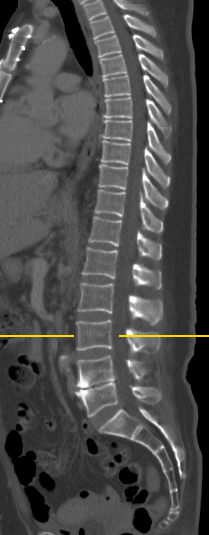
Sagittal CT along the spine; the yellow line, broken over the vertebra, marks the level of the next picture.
The line runs through the body of L3.
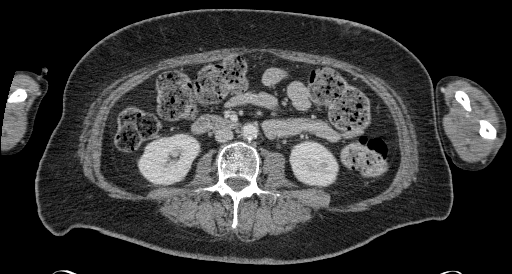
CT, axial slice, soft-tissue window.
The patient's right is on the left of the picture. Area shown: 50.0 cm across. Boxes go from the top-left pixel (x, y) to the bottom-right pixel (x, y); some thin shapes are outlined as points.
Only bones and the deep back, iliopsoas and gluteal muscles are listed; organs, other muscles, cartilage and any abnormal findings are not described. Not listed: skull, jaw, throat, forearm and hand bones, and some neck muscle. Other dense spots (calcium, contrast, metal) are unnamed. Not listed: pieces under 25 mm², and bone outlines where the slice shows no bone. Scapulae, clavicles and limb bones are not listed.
On this slice:
- L3 vertebra: outline (237, 142) (256, 151) (259, 167) (254, 182) (260, 192) (239, 199) (234, 227) (231, 194) (221, 195) (219, 190) (208, 188) (220, 179) (218, 157) (221, 150)
- Left deep back muscles: (241, 197) to (305, 238)
- Right deep back muscles: (166, 196) to (231, 232)
- Left psoas: (263, 151) to (287, 187)
- Right psoas: (194, 151) to (211, 182)